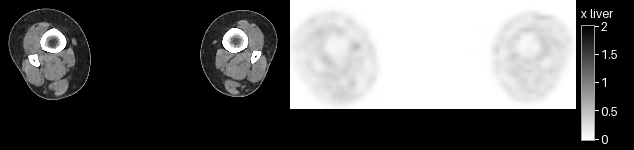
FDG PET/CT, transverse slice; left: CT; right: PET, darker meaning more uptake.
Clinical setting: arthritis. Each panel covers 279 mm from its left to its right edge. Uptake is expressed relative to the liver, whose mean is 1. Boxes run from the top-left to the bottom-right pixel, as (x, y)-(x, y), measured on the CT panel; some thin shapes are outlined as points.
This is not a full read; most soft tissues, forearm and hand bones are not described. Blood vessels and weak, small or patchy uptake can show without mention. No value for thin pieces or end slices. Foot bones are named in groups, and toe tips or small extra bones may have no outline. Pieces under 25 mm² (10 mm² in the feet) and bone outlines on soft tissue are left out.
The slice passes through the lower legs.
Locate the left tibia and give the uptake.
At (223, 27)-(248, 54); mean uptake 0.1 times the liver's.
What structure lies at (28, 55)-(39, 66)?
Right fibula.
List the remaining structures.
Right tibia: (40, 29)-(65, 54); mean uptake 0.1 times the liver's
Left fibula: (251, 50)-(260, 63)